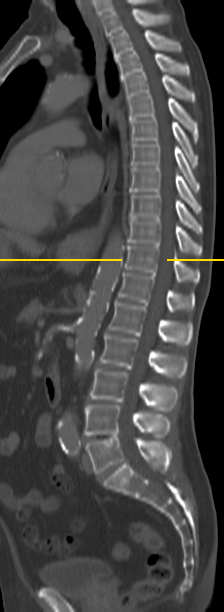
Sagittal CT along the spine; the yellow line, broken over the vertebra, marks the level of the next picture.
The line crosses the T11 vertebral body.
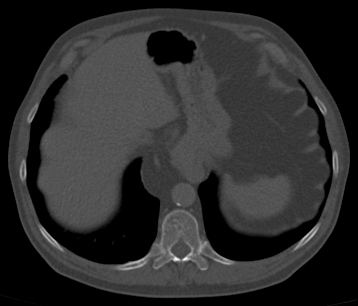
Axial CT, bone window.
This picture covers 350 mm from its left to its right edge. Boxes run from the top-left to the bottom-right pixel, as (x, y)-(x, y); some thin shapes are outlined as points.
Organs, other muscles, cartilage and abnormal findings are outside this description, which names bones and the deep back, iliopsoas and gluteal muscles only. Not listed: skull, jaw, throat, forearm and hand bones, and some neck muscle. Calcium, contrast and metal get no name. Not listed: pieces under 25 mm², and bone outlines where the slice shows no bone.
Structures:
T11: (152, 209)-(207, 268)
Left rib 8: (314, 97)-(325, 113)
Left rib 9: (333, 149)-(338, 173)
Left rib 10: (294, 223)-(319, 250)
Left rib 11: (203, 241)-(236, 264)
Right rib 8: (28, 103)-(38, 122)
Right rib 9: (20, 159)-(25, 179)
Right rib 10: (39, 223)-(62, 250)
Right rib 11: outline (155, 244) (158, 245) (158, 253) (141, 266) (124, 270) (114, 268) (114, 266) (146, 257) (153, 251)
Left paraspinal muscles: (186, 265)-(251, 284)
Right paraspinal muscles: (126, 265)-(176, 284)